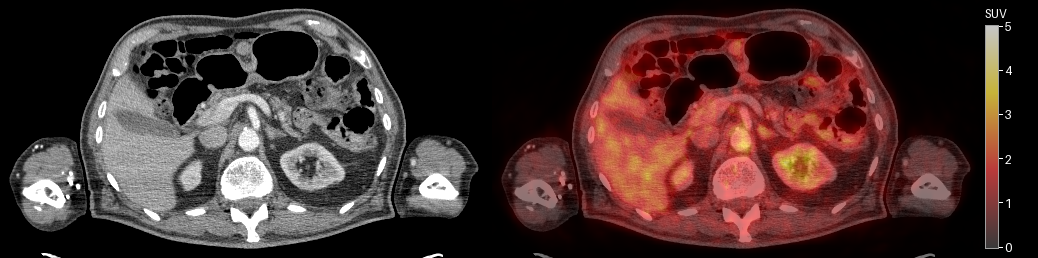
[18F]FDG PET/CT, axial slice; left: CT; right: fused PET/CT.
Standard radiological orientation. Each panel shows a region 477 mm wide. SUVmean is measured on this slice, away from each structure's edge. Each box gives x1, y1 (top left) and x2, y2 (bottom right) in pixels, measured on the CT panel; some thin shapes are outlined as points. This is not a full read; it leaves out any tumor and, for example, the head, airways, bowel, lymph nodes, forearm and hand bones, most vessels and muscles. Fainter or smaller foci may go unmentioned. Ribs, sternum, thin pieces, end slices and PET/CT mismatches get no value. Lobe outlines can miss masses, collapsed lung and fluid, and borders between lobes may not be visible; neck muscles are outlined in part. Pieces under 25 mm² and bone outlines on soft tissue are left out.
Abdomen.
Outlined structures:
- Left adrenal gland: x1=265 y1=125 x2=284 y2=138
- Gallbladder: x1=116 y1=110 x2=172 y2=135; SUVmean about 1.3
- Left kidney: x1=279 y1=142 x2=344 y2=189; SUVmean about 2.3
- Right kidney: x1=179 y1=161 x2=201 y2=189
- Liver: x1=102 y1=75 x2=194 y2=211; SUVmean about 2.2
- Pancreas: outline 271,96 277,96 287,102 290,107 290,126 300,133 300,137 285,131 278,112 271,106 and x1=208 y1=87 x2=246 y2=108
- Stomach: x1=195 y1=30 x2=318 y2=92; SUVmean about 0.3
- Aorta: x1=238 y1=129 x2=258 y2=151; SUVmean about 2.6
- Inferior vena cava: x1=199 y1=125 x2=226 y2=148; SUVmean about 1.7
- Portal and splenic vein: outline 244,93 263,98 270,117 254,101 242,100 223,120 201,126 196,123 202,112 214,109 222,99; SUVmean about 1.9
- Left deep back muscles: x1=259 y1=210 x2=331 y2=235; SUVmean about 1.1
- Right deep back muscles: x1=171 y1=213 x2=244 y2=237; SUVmean about 1.1
- Left humerus: x1=419 y1=173 x2=457 y2=199; SUVmean about 0.5
- Right humerus: x1=23 y1=179 x2=64 y2=207; SUVmean about 0.5
- Vertebrae (parts of two levels): x1=222 y1=158 x2=270 y2=198 and x1=259 y1=206 x2=267 y2=217 and x1=231 y1=209 x2=238 y2=220 and x1=235 y1=212 x2=264 y2=241; SUVmean about 1.7
- Right ribs: x1=99 y1=101 x2=104 y2=117 and x1=96 y1=127 x2=101 y2=141 and x1=108 y1=175 x2=118 y2=189 and x1=144 y1=209 x2=158 y2=220 and x1=187 y1=209 x2=204 y2=214
- Left ribs: x1=355 y1=52 x2=371 y2=68 and x1=375 y1=89 x2=381 y2=101 and x1=384 y1=115 x2=389 y2=128 and x1=378 y1=158 x2=384 y2=174 and x1=341 y1=202 x2=352 y2=212 and x1=288 y1=206 x2=304 y2=211